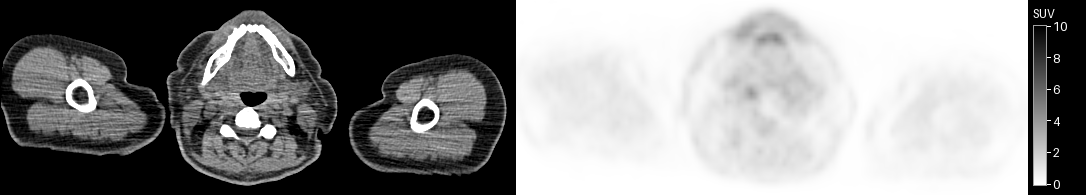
FDG PET/CT, axial view; CT on the left, PET in inverted gray scale on the right.
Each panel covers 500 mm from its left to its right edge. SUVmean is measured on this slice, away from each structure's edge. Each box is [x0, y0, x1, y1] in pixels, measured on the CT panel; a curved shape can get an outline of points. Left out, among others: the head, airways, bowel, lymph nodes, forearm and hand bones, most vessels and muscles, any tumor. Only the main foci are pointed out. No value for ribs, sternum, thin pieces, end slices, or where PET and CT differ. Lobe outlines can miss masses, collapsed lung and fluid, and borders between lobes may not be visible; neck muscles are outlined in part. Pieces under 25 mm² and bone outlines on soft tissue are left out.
Level of the middle cervical spine.
[{"structure": "left humerus", "location": "[411, 99, 438, 132]", "uptake": "SUVmean 0.6"}, {"structure": "right humerus", "location": "[66, 78, 95, 112]", "uptake": "SUVmean 0.8"}, {"structure": "cervical vertebrae (parts of two levels)", "location": "[235, 107, 259, 126] and [221, 124, 237, 139] and [261, 124, 274, 131] and [260, 131, 274, 137]", "uptake": "SUVmean 1.4"}]
There is a focus of increased uptake at the level of the middle of the neck, over 4 cm in front of the spine, near the midline (peak SUV 4.7 in this picture), at [219, 20, 269, 46]. There is a focus of increased uptake at the level of the middle of the neck, right of the midline, in front of the spine (peak SUV 4.0 in this picture), at [229, 86, 241, 99].